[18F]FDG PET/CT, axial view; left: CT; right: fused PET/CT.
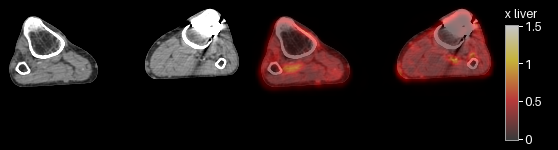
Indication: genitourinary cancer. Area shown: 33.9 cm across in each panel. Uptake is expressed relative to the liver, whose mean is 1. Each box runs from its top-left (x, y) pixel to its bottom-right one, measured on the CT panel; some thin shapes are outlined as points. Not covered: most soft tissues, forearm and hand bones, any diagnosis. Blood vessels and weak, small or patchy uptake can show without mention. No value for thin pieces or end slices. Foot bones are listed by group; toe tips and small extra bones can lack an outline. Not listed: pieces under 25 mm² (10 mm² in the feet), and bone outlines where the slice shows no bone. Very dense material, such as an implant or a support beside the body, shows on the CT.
Lower legs.
[{"structure": "left fibula", "location": "(215, 58) to (225, 68)"}, {"structure": "right fibula", "location": "(16, 62) to (29, 74)", "uptake": "mean uptake 0.3 times the liver's"}, {"structure": "left tibia", "location": "(182, 9) to (222, 49)", "uptake": "mean uptake 0.2 times the liver's"}, {"structure": "right tibia", "location": "(24, 17) to (64, 58)", "uptake": "mean uptake 0.2 times the liver's"}]